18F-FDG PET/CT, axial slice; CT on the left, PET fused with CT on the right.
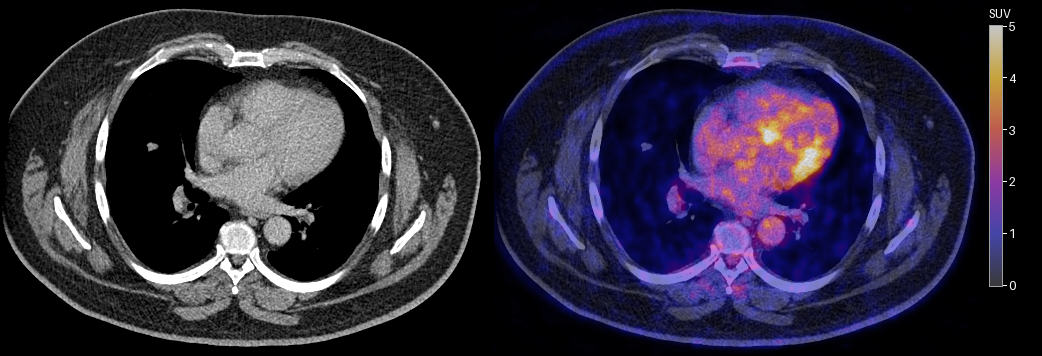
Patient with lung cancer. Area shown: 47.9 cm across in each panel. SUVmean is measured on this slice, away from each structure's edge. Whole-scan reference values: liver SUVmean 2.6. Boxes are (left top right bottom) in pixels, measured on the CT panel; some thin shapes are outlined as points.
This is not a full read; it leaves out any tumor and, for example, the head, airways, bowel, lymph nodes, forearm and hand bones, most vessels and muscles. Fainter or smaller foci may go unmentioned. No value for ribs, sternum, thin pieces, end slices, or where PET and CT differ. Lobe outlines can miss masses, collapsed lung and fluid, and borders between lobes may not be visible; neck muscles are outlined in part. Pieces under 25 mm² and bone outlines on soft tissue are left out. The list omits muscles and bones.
Chest.
| Structure | Location | Uptake |
|---|---|---|
| left lower lobe | (268 190 370 280) | SUVmean 0.8, well below the liver |
| right lower lobe | (107 177 228 273) | SUVmean 0.6, well below the liver |
| right middle lobe | (106 61 239 192) | SUVmean 0.4, well below the liver |
| left upper lobe | (300 70 380 216) | SUVmean 0.5, well below the liver |
| myocardium | outline 312,96 330,98 339,104 345,117 344,139 327,168 305,182 292,183 284,175 310,166 328,148 335,129 334,113 327,106 312,106 301,112 282,136 274,140 264,136 261,129 292,104 | SUVmean 3.5, above the liver |
| left atrium | (214 155 283 206) | SUVmean 2.1, below the liver |
| right atrium | (197 104 230 160) | SUVmean 1.9, below the liver |
| left ventricle | (258 106 334 174) | SUVmean 2.7, similar to the liver |
| right ventricle | (229 80 314 128) | SUVmean 1.8, below the liver |
| aorta | (223 126 256 157) and (263 217 291 245) | SUVmean 2.4, similar to the liver |